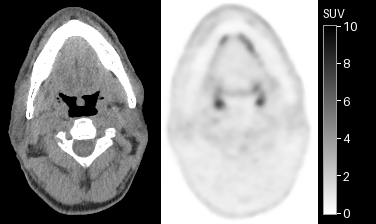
PET/CT with FDG, transverse slice; left: CT; right: PET, darker meaning more uptake.
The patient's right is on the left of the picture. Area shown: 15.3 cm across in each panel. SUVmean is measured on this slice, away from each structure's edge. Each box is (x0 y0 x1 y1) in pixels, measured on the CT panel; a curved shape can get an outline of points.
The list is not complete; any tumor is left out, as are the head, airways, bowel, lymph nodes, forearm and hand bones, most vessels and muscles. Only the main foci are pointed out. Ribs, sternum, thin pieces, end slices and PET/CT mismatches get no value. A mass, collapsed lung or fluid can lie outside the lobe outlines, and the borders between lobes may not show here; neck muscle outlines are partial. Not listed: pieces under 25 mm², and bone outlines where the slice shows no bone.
Level of the upper cervical spine.
[{"structure": "cervical vertebra", "location": "outline 83,118 90,121 95,135 72,140 70,149 78,158 85,159 94,152 97,140 106,135 105,130 111,128 114,131 110,144 88,164 65,151 58,137 62,131 70,140 69,132 75,121", "uptake": "mean SUV 1.4"}]
A focus of increased uptake lies at the level of the upper neck, right of the midline, in front of the spine, at (52 87 63 109); SUV up to 7.1 here. Focal uptake at the level of the upper neck, left of the midline, in front of the spine, at (91 84 104 106): SUV up to 6.6 here. A focus of increased uptake lies at the level of the upper neck, over 4 cm in front of the spine, near the midline, at (78 35 93 53); SUV up to 5.0 here. Focal uptake at the level of the upper neck, over 4 cm in front of the spine, at (59 36 66 44): SUV up to 4.6 here.